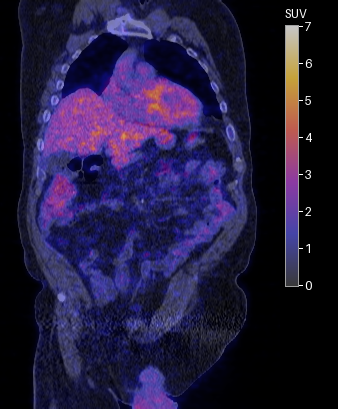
18F-FDG PET/CT, coronal slice; PET fused with CT.
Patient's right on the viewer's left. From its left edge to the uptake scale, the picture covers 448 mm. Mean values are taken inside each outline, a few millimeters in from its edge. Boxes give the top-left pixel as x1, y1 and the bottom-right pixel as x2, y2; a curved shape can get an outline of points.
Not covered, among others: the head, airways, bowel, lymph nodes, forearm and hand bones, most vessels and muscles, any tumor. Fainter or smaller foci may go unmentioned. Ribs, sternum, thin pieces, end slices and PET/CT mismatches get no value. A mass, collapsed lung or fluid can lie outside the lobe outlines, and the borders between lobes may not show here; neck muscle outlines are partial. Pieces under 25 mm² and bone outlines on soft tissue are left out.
The plane lies in the front part of the trunk.
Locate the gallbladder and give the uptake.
At x1=42 y1=152 x2=73 y2=173; SUVmean 0.9.
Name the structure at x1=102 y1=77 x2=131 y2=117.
Right atrium, SUVmean 2.2.
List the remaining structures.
Liver: x1=42 y1=88 x2=160 y2=157; SUVmean 2.9
Right iliopsoas: x1=68 y1=315 x2=81 y2=339
Left ventricle: x1=157 y1=86 x2=195 y2=123; SUVmean 2.8
Right ventricle: x1=127 y1=75 x2=158 y2=125; SUVmean 2.2
Left ribs: x1=186 y1=49 x2=195 y2=57 and x1=198 y1=62 x2=207 y2=72 and x1=211 y1=83 x2=217 y2=91 and x1=220 y1=103 x2=226 y2=112 and x1=226 y1=126 x2=234 y2=140 and x1=236 y1=158 x2=240 y2=160
Aorta: x1=112 y1=49 x2=134 y2=89; SUVmean 2.1
Right ilium: x1=57 y1=293 x2=64 y2=301
Left upper lobe: outline 147,41 175,43 190,58 195,60 207,77 207,82 217,103 219,117 206,115 204,113 208,109 195,93 185,85 170,80 147,61 145,55; SUVmean 0.5
Stomach: x1=154 y1=133 x2=175 y2=149 and x1=112 y1=152 x2=141 y2=166; SUVmean 2.5
Myocardium: x1=145 y1=81 x2=201 y2=128; SUVmean 2.8
Right ribs: x1=106 y1=21 x2=113 y2=31 and x1=88 y1=36 x2=96 y2=42 and x1=72 y1=51 x2=80 y2=57 and x1=61 y1=66 x2=69 y2=72 and x1=56 y1=81 x2=62 y2=89 and x1=51 y1=96 x2=57 y2=104 and x1=43 y1=111 x2=49 y2=121 and x1=37 y1=139 x2=42 y2=149 and x1=37 y1=167 x2=44 y2=177
Right middle lobe: x1=62 y1=73 x2=105 y2=97; SUVmean 0.8
Sternum: x1=120 y1=15 x2=150 y2=38
Right upper lobe: x1=68 y1=34 x2=125 y2=83; SUVmean 0.5
Pulmonary artery: x1=135 y1=62 x2=154 y2=76; SUVmean 2.1